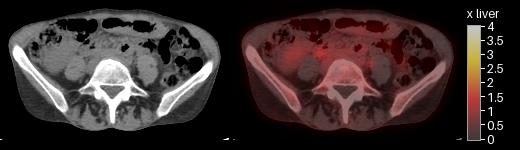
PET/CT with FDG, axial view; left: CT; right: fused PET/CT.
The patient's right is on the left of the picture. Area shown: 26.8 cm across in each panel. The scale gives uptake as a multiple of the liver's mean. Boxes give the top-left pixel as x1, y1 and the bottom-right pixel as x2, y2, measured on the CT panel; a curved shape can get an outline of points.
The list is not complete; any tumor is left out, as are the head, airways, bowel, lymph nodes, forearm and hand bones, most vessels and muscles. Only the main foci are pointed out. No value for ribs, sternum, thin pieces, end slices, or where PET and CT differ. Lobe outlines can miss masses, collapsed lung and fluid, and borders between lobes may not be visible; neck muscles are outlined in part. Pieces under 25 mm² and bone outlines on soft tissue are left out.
Lower abdomen, at the iliac crests.
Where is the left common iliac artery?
At x1=126 y1=58 x2=131 y2=63.
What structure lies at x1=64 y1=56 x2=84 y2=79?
Right psoas, mean uptake 0.3 times the liver's.
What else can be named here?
Left ilium: outline 209,61 212,64 209,74 183,93 165,114 159,116 157,110 164,95 186,83; mean uptake 0.6 times the liver's
Right common iliac vein: x1=87 y1=59 x2=97 y2=71
Vertebra: outline 108,60 122,65 132,82 146,93 145,96 131,94 127,99 123,98 115,107 113,122 110,119 109,105 103,96 95,97 79,91 89,82 98,65; mean uptake 0.8 times the liver's
Left gluteus medius: x1=180 y1=87 x2=197 y2=102
Right ilium: outline 16,45 21,48 34,69 61,93 67,106 64,112 16,60 13,55; mean uptake 0.7 times the liver's
Left deep back muscles: x1=117 y1=106 x2=152 y2=129; mean uptake 0.3 times the liver's
Right kidney: x1=48 y1=64 x2=58 y2=72
Left psoas: x1=136 y1=54 x2=156 y2=82; mean uptake 0.3 times the liver's
Right iliac artery: x1=92 y1=53 x2=97 y2=56
Right gluteus medius: outline 25,72 28,73 46,92 50,102 48,102 33,87 27,79
Right deep back muscles: x1=68 y1=101 x2=107 y2=129; mean uptake 0.3 times the liver's